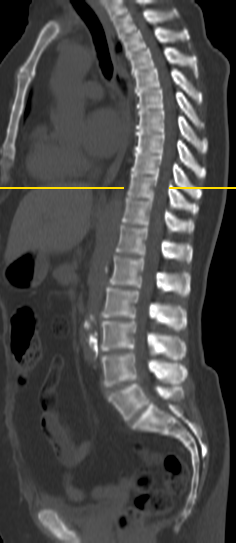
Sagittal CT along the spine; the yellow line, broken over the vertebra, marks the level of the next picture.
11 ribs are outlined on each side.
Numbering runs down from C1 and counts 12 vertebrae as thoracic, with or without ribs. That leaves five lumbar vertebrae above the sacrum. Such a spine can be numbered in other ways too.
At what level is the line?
Level: T10.
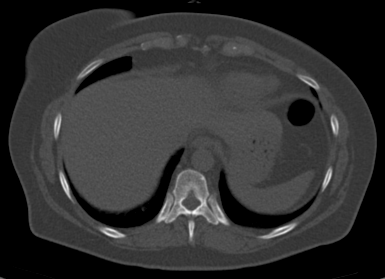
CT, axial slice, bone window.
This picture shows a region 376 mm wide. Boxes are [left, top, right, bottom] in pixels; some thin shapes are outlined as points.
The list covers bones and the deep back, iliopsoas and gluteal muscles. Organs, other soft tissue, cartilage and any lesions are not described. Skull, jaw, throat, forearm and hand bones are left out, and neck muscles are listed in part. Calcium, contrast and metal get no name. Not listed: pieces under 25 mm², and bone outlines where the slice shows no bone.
The part of T9 is at [189, 220, 194, 237]. T10 vertebra: [166, 169, 217, 223]. Left 6th rib: [298, 75, 319, 89]. Left 7th rib at [331, 115, 337, 136]. Left 8th rib at [322, 167, 331, 191]. Left 9th rib: [257, 224, 294, 239]. Left 10th rib: [209, 197, 229, 225]. Right 6th rib: [77, 60, 100, 79]. The right 7th rib is at [54, 113, 60, 139]. Right 8th rib at [60, 172, 73, 202]. The right 9th rib is at [100, 227, 125, 237]. Right 10th rib at [155, 195, 172, 222]. Left deep back muscles at [195, 221, 244, 249]. The right deep back muscles are at [137, 220, 187, 246].